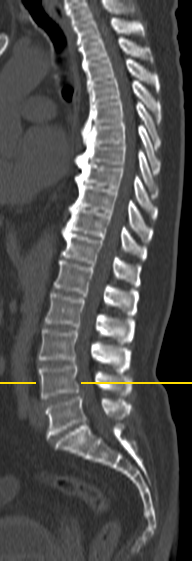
The yellow line on this side view shows where the following axial slice lies.
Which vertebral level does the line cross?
The slice is at L4.
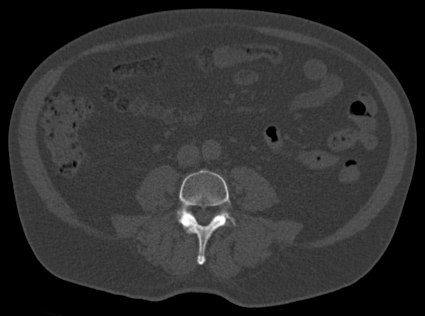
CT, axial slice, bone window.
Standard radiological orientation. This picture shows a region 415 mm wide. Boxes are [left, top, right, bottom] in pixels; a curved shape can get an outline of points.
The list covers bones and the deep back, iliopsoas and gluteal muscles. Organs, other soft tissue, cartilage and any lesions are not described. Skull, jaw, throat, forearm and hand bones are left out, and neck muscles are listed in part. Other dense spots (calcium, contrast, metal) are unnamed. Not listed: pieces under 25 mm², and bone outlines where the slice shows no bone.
[{"structure": "L4 vertebra", "location": "[179, 170, 228, 207] and outline 183,208 202,227 220,215 227,222 216,227 208,236 202,263 197,261 199,238 195,232 186,231 188,227 179,221"}, {"structure": "part of L5", "location": "[226, 215, 235, 224]"}, {"structure": "left deep back muscles", "location": "[209, 222, 272, 275]"}, {"structure": "right deep back muscles", "location": "[140, 222, 196, 272]"}, {"structure": "left psoas", "location": "[233, 168, 273, 209]"}, {"structure": "right psoas", "location": "[140, 165, 176, 209]"}]